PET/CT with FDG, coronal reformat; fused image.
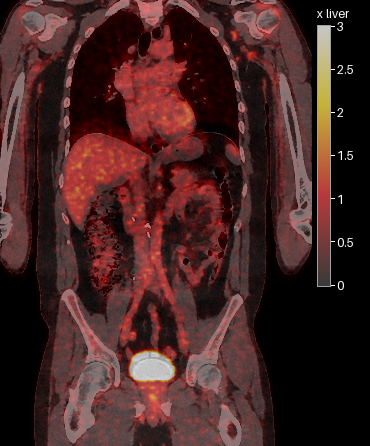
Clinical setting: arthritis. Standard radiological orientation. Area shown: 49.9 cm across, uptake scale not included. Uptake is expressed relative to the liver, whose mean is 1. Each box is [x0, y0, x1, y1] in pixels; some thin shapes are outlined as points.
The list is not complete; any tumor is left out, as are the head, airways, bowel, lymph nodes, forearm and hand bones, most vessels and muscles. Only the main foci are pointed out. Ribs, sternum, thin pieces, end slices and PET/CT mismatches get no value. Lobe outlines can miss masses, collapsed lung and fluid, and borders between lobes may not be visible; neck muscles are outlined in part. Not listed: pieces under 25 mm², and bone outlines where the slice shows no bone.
The plane lies in the middle of the trunk.
| Structure | Location | Uptake |
|---|---|---|
| urinary bladder | [133, 360, 171, 380] | peak above 3 times the liver's mean, the top of the scale |
| liver | [63, 132, 132, 229] and [140, 152, 146, 168] | here 1.0 times the whole liver's mean |
| left lower lobe | [194, 110, 237, 144] | mean uptake 0.1 times the liver's |
| right lower lobe | [69, 111, 127, 145] and [133, 142, 142, 149] | mean uptake 0.3 times the liver's |
| right middle lobe | [69, 82, 123, 119] | mean uptake 0.2 times the liver's |
| left upper lobe | [165, 7, 237, 119] | mean uptake 0.2 times the liver's |
| right upper lobe | [71, 11, 142, 89] | mean uptake 0.2 times the liver's |
| pancreas | [174, 169, 196, 188] | mean uptake 0.7 times the liver's |
| spleen | [225, 144, 239, 164] | - |
| stomach | [163, 136, 203, 161] | mean uptake 0.5 times the liver's |
| myocardium | outline 179,100 189,102 195,112 196,124 190,133 181,139 164,139 157,133 155,126 166,134 179,134 190,121 188,112 175,103 | mean uptake 0.8 times the liver's |
| left atrium | [139, 86, 174, 124] | mean uptake 0.9 times the liver's |
| right atrium | [124, 102, 147, 133] | mean uptake 0.8 times the liver's |
| left ventricle | [157, 104, 189, 133] | mean uptake 1.0 times the liver's |
| aorta | [149, 216, 160, 258] and [149, 41, 172, 55] | mean uptake 0.9 times the liver's |
| left iliac artery | outline 155,261 161,262 168,286 174,297 177,318 182,326 184,335 180,334 176,317 171,308 171,302 164,293 158,279 | mean uptake 1.0 times the liver's |
| right iliac artery | outline 143,284 142,295 140,296 138,304 135,306 135,311 130,317 128,324 124,325 122,321 130,309 136,292 | mean uptake 0.9 times the liver's |
| left iliac vein | [144, 266, 159, 293] | - |
| left external iliac vein | [178, 335, 187, 354] | mean uptake 0.9 times the liver's |
| right iliac vein | [134, 272, 144, 294] and [119, 325, 128, 346] | mean uptake 0.9 times the liver's |
| inferior vena cava | [130, 146, 143, 216] and [133, 234, 146, 264] and [131, 131, 146, 146] | mean uptake 0.8 times the liver's |
| portal and splenic vein | [170, 176, 174, 181] | - |
| pulmonary artery | [136, 61, 173, 81] | mean uptake 0.9 times the liver's |
| left gluteus medius | [233, 312, 252, 371] | mean uptake 0.3 times the liver's |
| right gluteus medius | [51, 309, 71, 380] | mean uptake 0.3 times the liver's |
| left gluteus minimus | [221, 321, 236, 376] | mean uptake 0.3 times the liver's |
| right gluteus minimus | [70, 317, 83, 369] | mean uptake 0.3 times the liver's |
| left iliopsoas | [175, 285, 228, 351] and [223, 382, 228, 394] | mean uptake 0.3 times the liver's |
| right iliopsoas | [80, 292, 126, 349] | mean uptake 0.2 times the liver's |
| left ilium and acetabulum | outline 236,294 242,297 242,303 232,315 221,337 215,363 205,363 196,375 195,383 189,385 185,378 189,357 204,351 210,337 224,318 232,296 | mean uptake 0.4 times the liver's |
| left pubic bone | [160, 400, 170, 415] | mean uptake 0.5 times the liver's |
| right ilium and acetabulum | outline 66,289 71,289 74,292 78,309 92,333 107,349 114,352 118,362 117,385 114,385 114,375 111,371 102,365 90,365 87,363 88,349 84,337 65,301 61,299 63,291 | mean uptake 0.5 times the liver's |
| right inferior pubic (ischiopubic) ramus | [133, 401, 144, 415] | - |
| left clavicle | [231, 0, 243, 3] | - |
| left femur | [218, 404, 242, 445] and [197, 365, 221, 393] | mean uptake 0.3 times the liver's |
| right femur | [63, 362, 111, 441] | mean uptake 0.2 times the liver's |
| left humerus | outline 280,71 284,75 291,100 293,101 303,164 311,184 311,213 304,220 291,220 290,218 291,210 297,208 296,175 285,115 283,114 280,82 278,81 278,72 and [257, 6, 277, 33] | mean uptake 0.2 times the liver's |
| right humerus | outline 21,71 23,71 22,98 20,99 20,108 18,109 17,123 15,124 8,171 6,172 3,205 1,206 4,211 8,212 10,220 0,224 2,134 4,133 4,121 10,95 16,77 and [21, 7, 43, 33] | mean uptake 0.2 times the liver's |
| left scapula | [235, 10, 262, 36] and [261, 0, 275, 5] | mean uptake 0.4 times the liver's |
| right scapula | [38, 11, 66, 40] and [26, 0, 41, 6] | mean uptake 0.4 times the liver's |
| vertebrae (parts of two levels) | [138, 0, 162, 15] and [146, 16, 157, 23] | mean uptake 0.7 times the liver's |
| right ribs | [105, 0, 128, 15] and [84, 27, 93, 36] and [73, 45, 79, 53] and [68, 57, 73, 68] and [65, 76, 70, 86] and [63, 99, 68, 106] and [63, 116, 68, 126] and [65, 141, 68, 155] and [59, 175, 62, 188] and [62, 214, 68, 223] | - |
| left ribs | outline 169,0 182,0 186,2 192,9 196,11 199,16 192,15 181,5 169,3 and [210, 27, 217, 35] and [223, 46, 229, 54] and [230, 60, 235, 69] and [235, 80, 239, 90] and [238, 102, 243, 111] and [238, 121, 243, 133] and [240, 147, 243, 161] and [243, 184, 246, 196] and [233, 222, 240, 231] | - |
Increased uptake in or close to the urinary bladder lies at [129, 351, 173, 380]; peak above 3 times the liver's mean, the top of the scale. The bladder's uptake reaches beyond its CT outline.